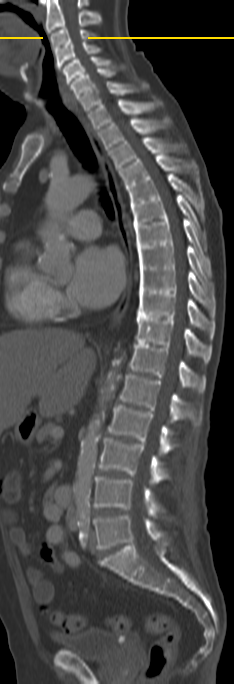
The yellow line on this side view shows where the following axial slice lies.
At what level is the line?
The slice is at C3.
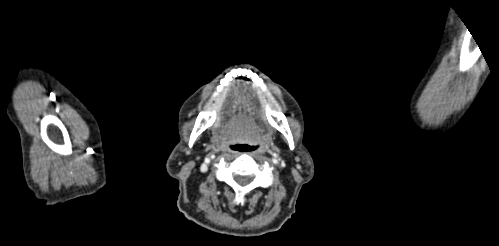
Transverse CT slice, soft-tissue window.
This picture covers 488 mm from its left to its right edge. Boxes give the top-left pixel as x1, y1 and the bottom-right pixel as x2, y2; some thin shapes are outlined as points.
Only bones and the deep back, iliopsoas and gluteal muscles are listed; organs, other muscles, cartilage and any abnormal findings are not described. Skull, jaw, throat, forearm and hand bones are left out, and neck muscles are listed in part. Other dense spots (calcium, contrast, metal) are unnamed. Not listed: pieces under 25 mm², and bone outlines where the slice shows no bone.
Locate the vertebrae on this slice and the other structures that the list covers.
On this slice:
- C3: x1=217 y1=155 x2=272 y2=203
- Left humerus: x1=460 y1=35 x2=479 y2=70
- Right humerus: x1=40 y1=113 x2=71 y2=154